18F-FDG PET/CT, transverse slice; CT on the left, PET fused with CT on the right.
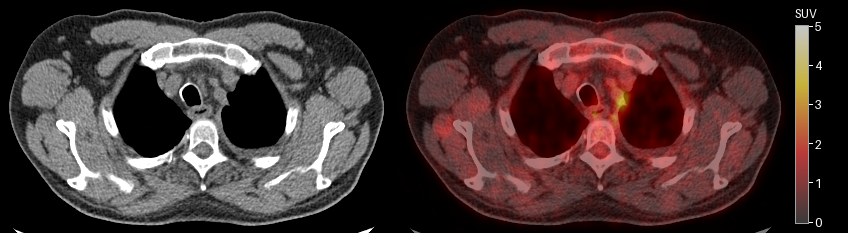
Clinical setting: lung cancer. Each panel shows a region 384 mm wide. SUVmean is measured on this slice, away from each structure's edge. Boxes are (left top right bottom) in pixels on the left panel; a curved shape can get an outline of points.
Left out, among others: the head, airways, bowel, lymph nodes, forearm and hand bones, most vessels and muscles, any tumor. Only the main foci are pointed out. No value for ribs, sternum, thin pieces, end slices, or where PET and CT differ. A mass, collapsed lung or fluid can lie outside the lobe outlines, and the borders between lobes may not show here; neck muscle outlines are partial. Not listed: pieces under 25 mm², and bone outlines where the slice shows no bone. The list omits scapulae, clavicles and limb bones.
The slice passes through the chest.
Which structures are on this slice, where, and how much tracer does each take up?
Left upper lobe, (224 65 286 151), SUVmean 0.7. Right upper lobe (112 60 190 155): SUVmean 0.6. The left deep back muscles are at (208 164 240 188), SUVmean 0.7. The right deep back muscles are at (166 164 198 193), SUVmean 0.7. The sternum is at (171 38 227 61). The vertebra is at (183 122 227 176), SUVmean 1.6. Right ribs at (141 45 162 68) and (103 111 117 135) and (128 151 171 167). Left ribs: (236 48 259 73) and (286 109 296 133) and (254 157 277 167).
There is a focus of increased uptake in the chest, left of the midline, next to the left upper lobe (peak SUV 3.5 in this picture), at (219 92 230 108).